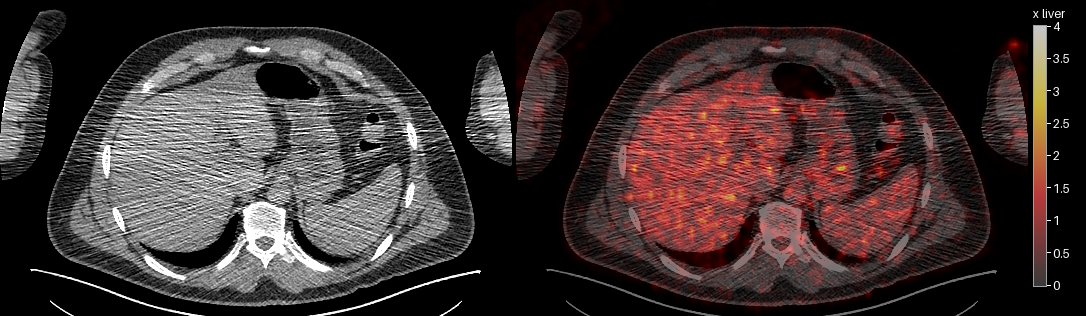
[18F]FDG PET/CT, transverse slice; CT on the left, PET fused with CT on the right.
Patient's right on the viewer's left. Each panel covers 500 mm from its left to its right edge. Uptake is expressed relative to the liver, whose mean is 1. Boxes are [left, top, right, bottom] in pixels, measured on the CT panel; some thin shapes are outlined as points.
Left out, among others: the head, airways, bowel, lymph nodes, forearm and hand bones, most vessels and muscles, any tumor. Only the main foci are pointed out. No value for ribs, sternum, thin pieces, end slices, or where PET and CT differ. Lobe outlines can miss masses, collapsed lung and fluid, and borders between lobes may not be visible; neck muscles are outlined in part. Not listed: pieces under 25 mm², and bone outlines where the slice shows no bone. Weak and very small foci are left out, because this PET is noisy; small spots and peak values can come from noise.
Lower chest and upper abdomen.
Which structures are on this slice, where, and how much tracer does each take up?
Anatomy and uptake:
- Liver: [112, 63, 278, 251]; mean uptake on this slice 1.0 times the whole liver's mean
- Lower lobe of the left lung: outline 295,221 300,224 304,235 319,249 330,255 349,258 346,261 328,263 313,257 299,243 293,228
- Lower lobe of the right lung: outline 235,215 237,221 231,243 205,266 178,266 149,251 195,252 203,249 219,237; about 0.3 x liver
- Spleen: [305, 164, 401, 254]; about 0.8 x liver
- Stomach with its contents: [256, 61, 344, 203]; about 0.6 x liver; in or next to it: up to 3.1 x liver
- Aorta: [267, 183, 291, 205]; about 0.8 x liver
- IVC: [232, 179, 248, 194]
- Left paraspinal muscles: [271, 258, 320, 287]; about 0.3 x liver
- Right paraspinal muscles: [212, 256, 260, 287]; about 0.1 x liver
- Vertebrae (parts of two levels): [243, 202, 285, 252] and [251, 251, 273, 266] and [284, 254, 293, 261]; about 0.6 x liver
- Right ribs: [103, 147, 110, 178] and [114, 208, 123, 230] and [216, 235, 245, 268] and [146, 256, 185, 280]
- Left ribs: [408, 124, 416, 147] and [406, 185, 413, 207] and outline 286,233 289,233 304,253 327,269 314,269 297,258 284,242 and [371, 236, 391, 260]